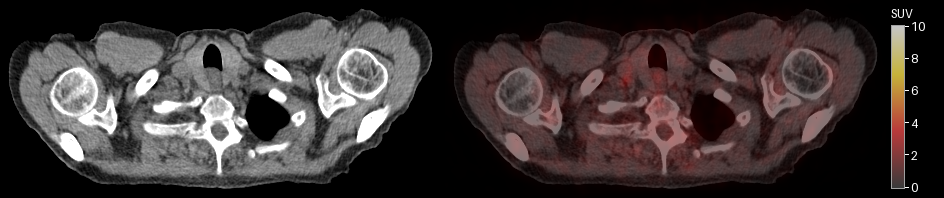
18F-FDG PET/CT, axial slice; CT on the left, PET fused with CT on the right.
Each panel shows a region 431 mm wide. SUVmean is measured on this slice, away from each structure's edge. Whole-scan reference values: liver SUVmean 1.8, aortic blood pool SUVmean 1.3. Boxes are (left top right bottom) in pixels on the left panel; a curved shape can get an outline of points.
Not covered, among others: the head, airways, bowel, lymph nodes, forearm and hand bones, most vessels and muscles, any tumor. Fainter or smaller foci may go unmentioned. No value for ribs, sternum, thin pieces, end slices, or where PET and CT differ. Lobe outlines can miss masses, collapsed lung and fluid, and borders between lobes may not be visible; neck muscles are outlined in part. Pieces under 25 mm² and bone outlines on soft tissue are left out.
Level of the thoracic inlet.
Outlined structures:
Left upper lobe: (247 97 286 138); SUVmean 0.5, well below the liver
Left thyroid lobe: (219 43 240 80); SUVmean 0.9, below the liver
Right thyroid lobe: (185 46 204 81); SUVmean 1.1, below the liver
Left deep back muscles: (224 145 251 169); SUVmean 1.1
Right deep back muscles: (183 140 214 166); SUVmean 1.0
Left clavicle: (264 60 292 82); SUVmean 0.7
Right clavicle: (134 69 158 97); SUVmean 0.9
Left humerus: (337 48 387 100); SUVmean 0.3
Right humerus: (50 67 97 118); SUVmean 0.3
Left scapula: (319 81 358 116) and (357 105 389 141); SUVmean 0.8
Right scapula: (75 98 116 132) and (54 133 83 160); SUVmean 1.0
Vertebrae (parts of three levels): (201 96 233 121) and outline 225,121 233,122 241,138 221,151 219,172 218,155 213,145 206,138 185,136 190,130 198,130 210,122 212,137 223,141 230,134 and (248 150 253 155); SUVmean 1.4
Right ribs: (153 102 180 112) and (144 124 182 133)
Left ribs: (269 90 285 102) and (292 111 303 126) and (237 117 246 125) and (258 144 286 152)